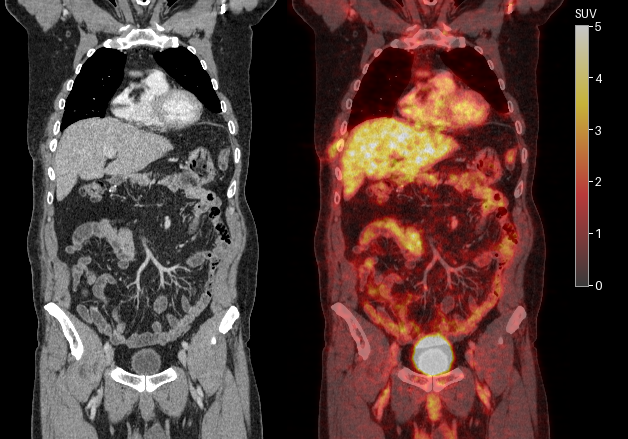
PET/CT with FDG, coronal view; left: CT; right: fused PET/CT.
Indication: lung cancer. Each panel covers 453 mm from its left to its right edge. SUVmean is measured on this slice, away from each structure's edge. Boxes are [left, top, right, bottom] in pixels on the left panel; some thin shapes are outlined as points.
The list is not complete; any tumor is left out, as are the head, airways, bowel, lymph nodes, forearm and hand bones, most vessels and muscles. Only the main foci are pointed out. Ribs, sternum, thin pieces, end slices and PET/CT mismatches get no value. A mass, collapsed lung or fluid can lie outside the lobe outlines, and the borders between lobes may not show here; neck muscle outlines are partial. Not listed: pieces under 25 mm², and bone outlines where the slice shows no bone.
The plane lies in the front part of the trunk.
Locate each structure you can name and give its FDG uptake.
Urinary bladder, [132, 348, 159, 374], peak above SUV 5, the top of the scale. Liver, [54, 117, 172, 200], SUVmean 3.6. Right middle lobe, [60, 92, 112, 129], SUVmean 0.7. Left upper lobe, [154, 47, 220, 111], SUVmean 0.5. Right upper lobe, [70, 47, 125, 95], SUVmean 0.5. Pancreas [129, 172, 158, 184]: SUVmean 2.7. Stomach, [187, 148, 214, 183], SUVmean 1.7. Myocardium, [152, 87, 201, 128], SUVmean 2.1. Right atrium, [111, 88, 136, 121], SUVmean 2.5. Left ventricle [164, 94, 194, 121]: SUVmean 2.7. Right ventricle [136, 79, 168, 130]: SUVmean 2.6. Left external iliac artery: [181, 341, 187, 348]. Right external iliac artery: [103, 342, 109, 351]. Left external iliac or femoral vein: [177, 348, 186, 365]. Right external iliac or femoral vein, [105, 347, 112, 365], SUVmean 1.4. Portal and splenic vein at [105, 149, 115, 157]. Pulmonary artery at [146, 70, 162, 80]. The right gluteus medius is at [45, 334, 53, 356]. Right gluteus minimus [51, 318, 65, 357]: SUVmean 0.9. The left iliopsoas is at [188, 311, 224, 393], SUVmean 0.8. Right iliopsoas [70, 317, 102, 401]: SUVmean 0.9. Left pubic bone, [146, 368, 175, 391], SUVmean 1.7. Left ilium [219, 305, 237, 332] and [211, 337, 215, 342]: SUVmean 1.1. Right ilium, outline 49,302 53,302 72,323 81,343 81,355 78,359 71,353 70,342 66,339 60,322 44,307, SUVmean 1.1. The right pubic bone is at [111, 367, 144, 391], SUVmean 1.6. Left clavicle: [157, 26, 161, 31]. Right clavicle at [120, 26, 126, 29]. Sternum at [121, 29, 162, 48]. The right ribs are at [104, 39, 110, 46] and [87, 49, 94, 56] and [75, 64, 81, 73] and [66, 79, 72, 89] and [59, 98, 64, 108] and [54, 121, 59, 134] and [50, 139, 55, 149] and [48, 167, 53, 179] and [47, 192, 51, 202]. Left ribs at [171, 37, 177, 46] and [187, 46, 194, 53] and [200, 60, 206, 68] and [211, 79, 216, 89] and [221, 101, 225, 111] and [228, 121, 234, 133] and [235, 148, 239, 162] and [227, 180, 234, 196].
Increased uptake in or close to the urinary bladder lies at [127, 337, 163, 373]; peak above SUV 5, the top of the scale.